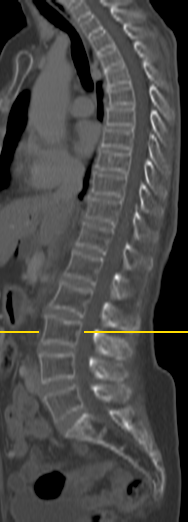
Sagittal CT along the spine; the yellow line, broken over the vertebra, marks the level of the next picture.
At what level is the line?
Level: L3.
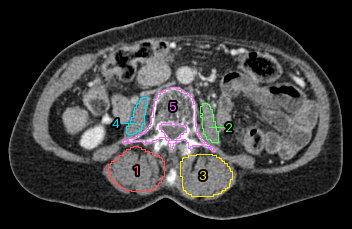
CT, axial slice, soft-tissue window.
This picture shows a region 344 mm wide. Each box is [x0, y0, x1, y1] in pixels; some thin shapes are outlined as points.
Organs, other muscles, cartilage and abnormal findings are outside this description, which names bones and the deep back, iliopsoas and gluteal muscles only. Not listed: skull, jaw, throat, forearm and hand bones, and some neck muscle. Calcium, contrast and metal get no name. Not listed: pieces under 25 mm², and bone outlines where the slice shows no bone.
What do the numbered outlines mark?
1: right deep back muscles
2: left psoas
3: left deep back muscles
4: right psoas
5: L3 vertebra
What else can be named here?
Part of L2: [182, 144, 189, 153] and [156, 140, 165, 148] and [168, 172, 175, 180]